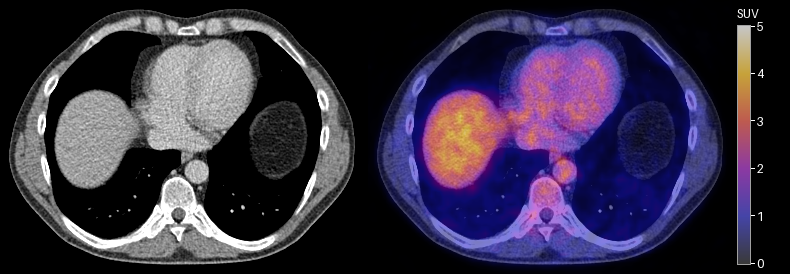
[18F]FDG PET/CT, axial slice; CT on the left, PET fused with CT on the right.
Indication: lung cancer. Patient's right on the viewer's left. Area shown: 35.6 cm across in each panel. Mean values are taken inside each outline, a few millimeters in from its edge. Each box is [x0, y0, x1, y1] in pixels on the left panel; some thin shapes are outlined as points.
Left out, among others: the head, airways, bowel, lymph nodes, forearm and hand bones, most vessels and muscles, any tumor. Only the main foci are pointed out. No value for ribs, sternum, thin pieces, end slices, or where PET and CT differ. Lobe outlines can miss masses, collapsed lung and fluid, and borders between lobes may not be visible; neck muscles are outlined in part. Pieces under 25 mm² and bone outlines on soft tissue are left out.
Level of the lung bases and upper abdomen.
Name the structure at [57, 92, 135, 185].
Liver, SUVmean about 3.3.
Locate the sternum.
At [179, 27, 197, 34].
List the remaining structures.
Right ribs: [45, 77, 58, 94] and [39, 115, 45, 134] and [42, 157, 50, 185] and outline 156,206 161,214 144,236 113,247 95,247 86,242 63,219 67,218 86,234 100,240 121,240 138,231
Left ribs: [279, 40, 304, 65] and [317, 91, 327, 110] and [320, 127, 327, 150] and [296, 174, 315, 214] and outline 198,205 208,219 229,237 242,241 273,237 272,242 256,250 223,242 211,235 196,215
Right lower lobe: outline 49,106 62,106 54,126 54,160 62,176 74,186 83,189 101,186 116,173 126,152 131,149 178,152 178,165 161,181 155,205 138,227 121,236 102,237 89,233 63,213 55,200 46,153; SUVmean about 0.9, well below the liver
Right atrium: [140, 103, 185, 145]; SUVmean about 2.4, below the liver
Aorta: [185, 160, 208, 183]; SUVmean about 2.5, below the liver
Right ventricle: [145, 43, 210, 113]; SUVmean about 2.0, below the liver
Inferior vena cava: [148, 131, 176, 150]
Left ventricle: [197, 47, 245, 126]; SUVmean about 2.2, below the liver
Right middle lobe: [49, 32, 158, 105]; SUVmean about 0.4, well below the liver
Myocardium: outline 219,40 230,41 244,50 253,66 255,85 247,110 238,122 222,133 209,134 189,122 185,103 192,66 212,41; SUVmean about 1.8, below the liver
Left deep back muscles: [183, 229, 222, 254]; SUVmean about 1.0
Vertebrae (parts of two levels): outline 171,178 182,178 190,184 195,195 193,216 204,226 208,236 193,223 183,222 186,211 181,206 170,212 173,222 166,222 155,236 148,236 165,216 162,210 163,184 and [171, 228, 184, 239]; SUVmean about 2.2
Left upper lobe: [242, 32, 316, 117]; SUVmean about 0.4, well below the liver
Left lower lobe: [205, 100, 319, 239]; SUVmean about 0.8, well below the liver
Right deep back muscles: [137, 231, 173, 253]; SUVmean about 1.0